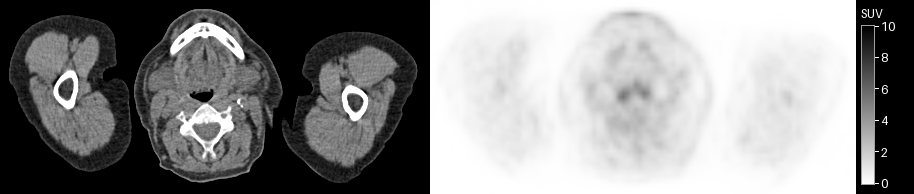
[18F]FDG PET/CT, transverse slice; left: CT; right: PET, darker meaning more uptake.
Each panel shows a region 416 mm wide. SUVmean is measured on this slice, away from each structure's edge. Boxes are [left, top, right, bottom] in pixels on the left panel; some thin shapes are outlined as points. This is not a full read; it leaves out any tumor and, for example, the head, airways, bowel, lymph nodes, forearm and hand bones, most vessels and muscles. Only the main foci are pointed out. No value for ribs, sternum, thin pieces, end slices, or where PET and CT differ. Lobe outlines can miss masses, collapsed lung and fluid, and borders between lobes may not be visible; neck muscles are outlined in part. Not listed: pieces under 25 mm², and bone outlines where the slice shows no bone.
Level of the middle cervical spine.
[{"structure": "left humerus", "location": "[342, 85, 367, 120]", "uptake": "SUVmean 1.3"}, {"structure": "right humerus", "location": "[54, 70, 77, 109]", "uptake": "SUVmean 1.3"}, {"structure": "cervical vertebra", "location": "outline 203,104 217,112 230,107 228,112 233,124 233,128 211,147 214,154 208,151 204,157 202,144 193,135 180,132 183,121 177,117 182,112 188,121", "uptake": "SUVmean 2.5"}]
A focus of increased uptake lies at the level of the middle of the neck, near the midline, in front of the spine, at [187, 80, 220, 104]; peak SUV 5.3 in this picture.